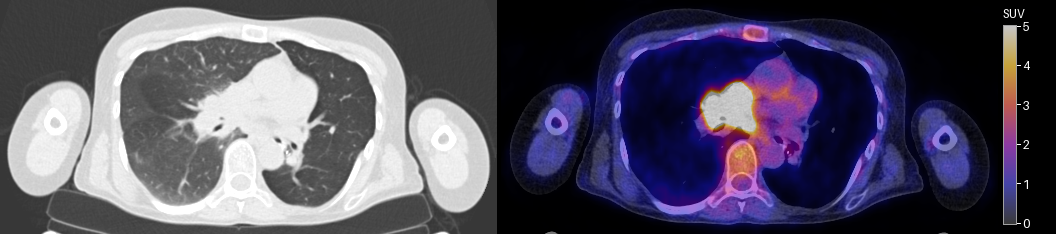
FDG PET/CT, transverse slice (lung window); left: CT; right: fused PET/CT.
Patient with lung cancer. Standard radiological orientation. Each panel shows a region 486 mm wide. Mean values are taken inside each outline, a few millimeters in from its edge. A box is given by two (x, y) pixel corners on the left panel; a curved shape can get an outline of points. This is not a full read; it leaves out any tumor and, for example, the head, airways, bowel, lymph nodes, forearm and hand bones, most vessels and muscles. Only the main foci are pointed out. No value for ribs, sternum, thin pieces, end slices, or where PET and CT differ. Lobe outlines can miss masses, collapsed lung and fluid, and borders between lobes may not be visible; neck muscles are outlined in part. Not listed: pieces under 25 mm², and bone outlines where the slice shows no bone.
The slice passes through the chest.
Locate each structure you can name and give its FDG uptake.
Anatomy and uptake:
- Left lower lobe: (263, 145)-(351, 207); SUVmean about 0.5
- Right lower lobe: (123, 114)-(246, 204); SUVmean about 0.7
- Right middle lobe: (143, 77)-(203, 119); SUVmean about 0.4
- Left upper lobe: (278, 40)-(376, 170); SUVmean about 0.4
- Right upper lobe: (119, 36)-(280, 127); SUVmean about 0.6
- Aorta: (252, 59)-(288, 96) and (258, 142)-(283, 169); SUVmean about 1.7
- Pulmonary artery: (247, 76)-(315, 118); SUVmean about 2.0
- Left deep back muscles: (246, 199)-(277, 216); SUVmean about 1.2
- Right deep back muscles: (210, 199)-(235, 215); SUVmean about 1.6
- Left humerus: (432, 125)-(455, 150); SUVmean about 0.9
- Right humerus: (44, 108)-(66, 134); SUVmean about 1.2
- Left scapula: (345, 189)-(365, 209)
- Sternum: (243, 25)-(266, 41)
- Vertebrae (parts of two levels): outline (241, 140) (248, 143) (254, 154) (254, 184) (268, 194) (271, 206) (254, 195) (243, 198) (227, 195) (212, 207) (213, 196) (226, 183) (227, 151) and (238, 202)-(243, 209); SUVmean about 3.1
- Right ribs: (176, 33)-(195, 39) and (130, 48)-(145, 58) and (115, 73)-(123, 86) and (113, 102)-(118, 118) and (119, 139)-(128, 170) and outline (214, 193) (208, 204) (191, 212) (164, 212) (153, 203) (169, 207) (186, 207) (197, 204)
- Left ribs: (309, 40)-(329, 50) and (357, 60)-(371, 73) and (373, 87)-(380, 102) and (377, 113)-(380, 129) and (364, 140)-(372, 158) and (330, 160)-(359, 206)
An area of increased uptake lies in the chest, near the midline, next to the right upper lobe and the right middle lobe, covering (199, 81)-(256, 134); peak over SUV 5, where the scale ends.